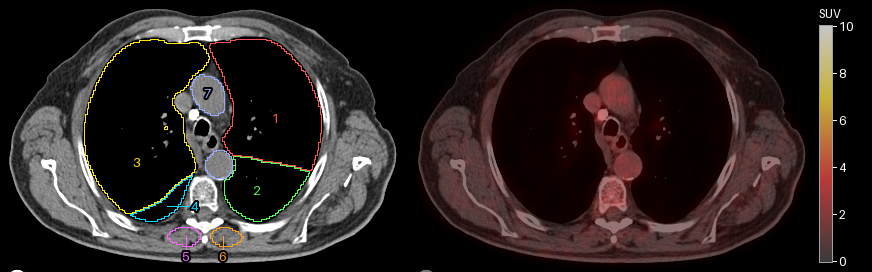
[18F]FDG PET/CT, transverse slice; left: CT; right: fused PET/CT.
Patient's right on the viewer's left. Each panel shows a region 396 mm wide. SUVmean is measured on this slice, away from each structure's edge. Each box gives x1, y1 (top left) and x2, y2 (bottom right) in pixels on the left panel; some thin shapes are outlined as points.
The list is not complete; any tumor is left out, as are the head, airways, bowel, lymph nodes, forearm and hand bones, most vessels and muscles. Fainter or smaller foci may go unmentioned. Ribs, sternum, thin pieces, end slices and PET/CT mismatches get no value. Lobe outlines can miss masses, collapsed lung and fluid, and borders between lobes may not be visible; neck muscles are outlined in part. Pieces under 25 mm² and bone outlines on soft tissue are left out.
Thoracic level.
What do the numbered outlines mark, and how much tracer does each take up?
1: left upper lobe, SUVmean about 0.3
2: left lower lobe, SUVmean about 0.3
3: right upper lobe, SUVmean about 0.4
4: right lower lobe
5: right deep back muscles, SUVmean about 1.1
6: left deep back muscles, SUVmean about 1.0
7: aorta, SUVmean about 1.9
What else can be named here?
Left scapula: x1=295 y1=192 x2=329 y2=241 and x1=352 y1=156 x2=369 y2=170 and x1=344 y1=173 x2=351 y2=186
Right scapula: outline 49,159 55,162 56,183 60,192 71,204 91,217 98,229 106,234 105,236 94,234 89,219 67,204 57,192 53,174 41,163 42,160
Sternum: x1=181 y1=25 x2=213 y2=40
Vertebrae (parts of two levels): x1=190 y1=177 x2=217 y2=212 and x1=187 y1=219 x2=221 y2=232 and x1=202 y1=236 x2=206 y2=241; SUVmean about 2.0
Right ribs: x1=79 y1=142 x2=98 y2=196 and x1=108 y1=213 x2=137 y2=230
Left ribs: x1=316 y1=80 x2=328 y2=132 and x1=304 y1=156 x2=325 y2=196 and x1=236 y1=222 x2=283 y2=231